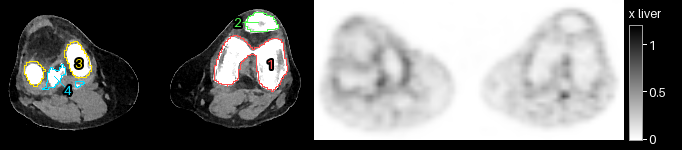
[18F]FDG PET/CT, transverse slice; CT on the left, PET in inverted gray scale on the right.
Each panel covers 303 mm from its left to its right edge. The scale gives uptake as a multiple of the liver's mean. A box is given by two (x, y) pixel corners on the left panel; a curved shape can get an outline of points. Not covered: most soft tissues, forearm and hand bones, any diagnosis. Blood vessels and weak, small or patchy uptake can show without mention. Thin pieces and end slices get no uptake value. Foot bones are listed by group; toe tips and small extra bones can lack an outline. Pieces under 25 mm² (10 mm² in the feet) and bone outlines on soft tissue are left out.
Level of the knees.
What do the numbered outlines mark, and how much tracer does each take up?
1: left femur, mean uptake 0.1 times the liver's
2: left patella, mean uptake 0.1 times the liver's
3: right femur, mean uptake 0.1 times the liver's
4: right tibia